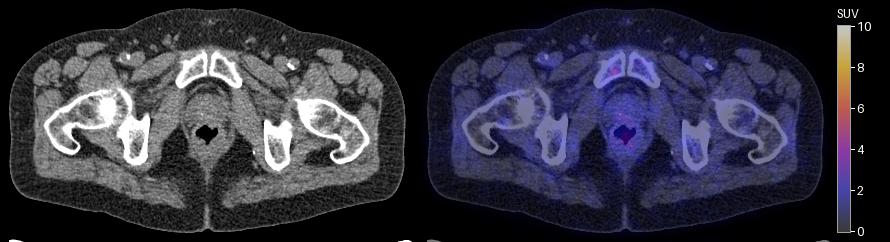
18F-FDG PET/CT, axial view; CT on the left, PET fused with CT on the right.
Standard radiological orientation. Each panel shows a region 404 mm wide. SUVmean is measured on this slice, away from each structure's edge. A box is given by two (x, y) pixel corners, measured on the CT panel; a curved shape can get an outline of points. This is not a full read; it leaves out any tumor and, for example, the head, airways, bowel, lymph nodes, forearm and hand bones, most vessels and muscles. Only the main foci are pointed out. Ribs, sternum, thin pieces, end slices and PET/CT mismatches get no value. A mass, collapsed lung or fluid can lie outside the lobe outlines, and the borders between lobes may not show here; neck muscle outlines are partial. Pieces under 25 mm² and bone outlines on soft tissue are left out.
The slice passes through the pelvis.
Anatomy and uptake:
Left femoral artery: (288, 58)-(298, 69)
Right femoral artery: (119, 53)-(129, 63)
Left femoral vein: (274, 56)-(287, 70)
Right femoral vein: (131, 53)-(143, 64)
Left gluteus maximus: (227, 159)-(375, 204); SUVmean 0.7
Right gluteus maximus: outline (40, 150) (62, 158) (106, 162) (131, 175) (172, 185) (181, 196) (181, 203) (178, 206) (153, 203) (95, 181) (43, 174) (37, 164); SUVmean 0.7
Left iliopsoas: (305, 64)-(338, 100); SUVmean 0.9
Right iliopsoas: (82, 58)-(115, 83); SUVmean 1.0
Left ischium: (264, 119)-(292, 170); SUVmean 1.4
Left pubic bone: (210, 51)-(241, 87); SUVmean 2.0
Right ischium: (117, 114)-(149, 164); SUVmean 1.1
Right pubic bone: (176, 51)-(207, 87); SUVmean 2.2
Left femur: (295, 96)-(368, 163); SUVmean 0.8
Right femur: (44, 86)-(131, 153); SUVmean 0.8